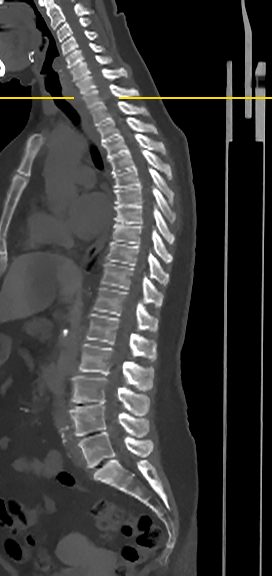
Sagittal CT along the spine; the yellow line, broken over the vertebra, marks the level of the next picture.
The line runs through the body of T1.
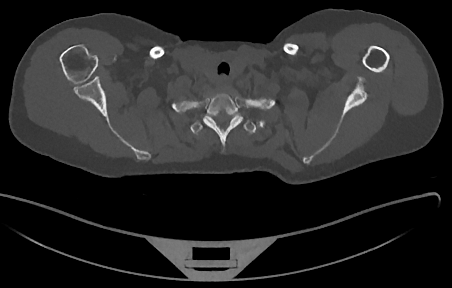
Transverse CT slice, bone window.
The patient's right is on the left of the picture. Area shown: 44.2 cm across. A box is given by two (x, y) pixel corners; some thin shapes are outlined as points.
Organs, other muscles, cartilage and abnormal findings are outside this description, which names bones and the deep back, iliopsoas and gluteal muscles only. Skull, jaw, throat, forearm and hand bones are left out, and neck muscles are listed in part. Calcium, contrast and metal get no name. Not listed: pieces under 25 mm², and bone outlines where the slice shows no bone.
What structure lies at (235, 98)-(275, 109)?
Left 1st rib.
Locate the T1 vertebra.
At (207, 94)-(237, 114) and outline (206, 115) (221, 129) (226, 129) (235, 115) (242, 117) (242, 121) (226, 135) (223, 150) (219, 135) (203, 121).
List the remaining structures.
Left 2nd rib: (255, 118)-(271, 127)
Right 1st rib: (171, 99)-(209, 112)
Right scapula: outline (91, 76) (98, 77) (110, 127) (128, 145) (147, 153) (149, 156) (143, 161) (111, 133) (104, 117) (94, 106) (76, 95) (75, 85)
Right deep back muscles: (190, 129)-(217, 150)
Left deep back muscles: (229, 129)-(254, 151)
Part of T2: (244, 120)-(255, 133) and (190, 122)-(202, 133)
Left scapula: outline (359, 88) (365, 94) (364, 104) (346, 113) (329, 146) (312, 161) (305, 162) (306, 157) (313, 156) (330, 141) (342, 119) (346, 100)
Right humerus: (59, 45)-(97, 84)
Right clavicle: (151, 45)-(166, 58)
Left clavicle: (282, 42)-(296, 53)
Left humerus: (363, 45)-(390, 72)